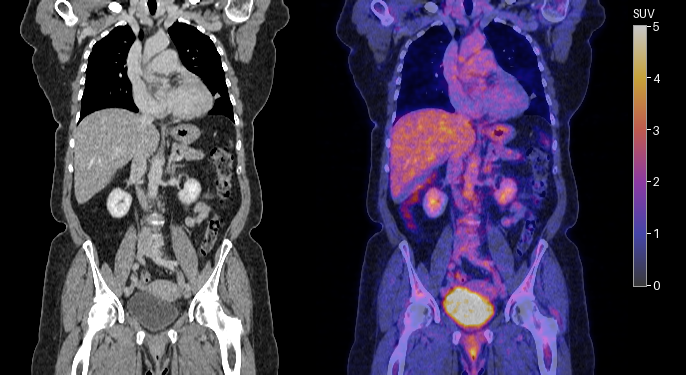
18F-FDG PET/CT, coronal reformat; left: CT; right: fused PET/CT.
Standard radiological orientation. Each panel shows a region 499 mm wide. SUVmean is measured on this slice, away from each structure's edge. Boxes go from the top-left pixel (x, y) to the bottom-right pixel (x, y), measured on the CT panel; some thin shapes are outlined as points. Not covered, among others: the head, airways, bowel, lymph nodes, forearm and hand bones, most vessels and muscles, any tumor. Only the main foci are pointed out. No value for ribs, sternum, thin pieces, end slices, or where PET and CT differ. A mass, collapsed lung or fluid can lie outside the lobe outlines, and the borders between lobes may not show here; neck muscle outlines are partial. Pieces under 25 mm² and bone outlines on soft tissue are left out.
The plane lies in the middle of the trunk.
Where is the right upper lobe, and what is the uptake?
At (85, 26) to (133, 83); SUVmean about 0.6.
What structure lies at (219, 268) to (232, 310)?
Left gluteus minimus, SUVmean about 1.0.
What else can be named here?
Left ilium and acetabulum: outline (226, 238) (230, 242) (230, 248) (221, 264) (218, 276) (218, 284) (216, 285) (218, 299) (216, 301) (207, 301) (194, 308) (192, 320) (189, 320) (188, 309) (190, 304) (195, 294) (216, 269) (219, 263) (221, 247); SUVmean about 1.6
Right femur: outline (100, 302) (110, 304) (113, 307) (113, 323) (102, 327) (91, 337) (86, 374) (71, 374) (74, 356) (87, 333) (87, 319) (90, 307); SUVmean about 1.0
Left inferior pubic (ischiopubic) ramus: (168, 328) to (175, 342)
Right humerus: (55, 0) to (76, 25); SUVmean about 1.2
Left lower lobe: (208, 97) to (233, 121); SUVmean about 0.6
Right clavicle: (109, 2) to (120, 12)
Myocardium: outline (180, 77) (194, 77) (207, 86) (212, 96) (210, 110) (191, 119) (180, 119) (168, 111) (168, 107) (173, 111) (189, 114) (190, 112) (199, 111) (206, 104) (204, 92) (195, 83) (176, 85) (176, 81); SUVmean about 1.2
Right atrium: (132, 86) to (163, 115); SUVmean about 1.5
Right middle lobe: (82, 79) to (131, 106); SUVmean about 0.6
Urinary bladder: (127, 291) to (177, 329); peak over SUV 5, where the scale ends
Left upper lobe: (168, 22) to (227, 96); SUVmean about 0.6
Left iliac artery: (162, 261) to (177, 267) and (185, 283) to (189, 288)
Left ventricle: (165, 84) to (205, 113); SUVmean about 1.6
Stomach: (170, 124) to (200, 145); SUVmean about 2.2
Right iliac artery: (132, 262) to (138, 269) and (124, 287) to (128, 291)
Left atrium: (166, 99) to (167, 104)
Left ribs: (178, 19) to (189, 23) and (197, 26) to (204, 33) and (209, 36) to (215, 42) and (217, 47) to (222, 55) and (222, 64) to (226, 70) and (225, 79) to (229, 87) and (229, 96) to (234, 104) and (234, 114) to (238, 125) and (237, 142) to (240, 149) and (237, 167) to (240, 173)
Portal and splenic vein: (173, 156) to (182, 160)
Right gluteus minimus: (81, 262) to (93, 305); SUVmean about 0.9
Left humerus: (225, 0) to (252, 21); SUVmean about 1.1
Inferior vena cava: (131, 154) to (148, 211) and (138, 225) to (151, 241) and (141, 112) to (152, 123); SUVmean about 1.9
Pancreas: (172, 144) to (203, 160); SUVmean about 1.7
Left iliac or femoral vein: (183, 289) to (189, 297)
Right inferior pubic (ischiopubic) ramus: (136, 330) to (143, 344)
Liver: (74, 109) to (158, 203); SUVmean about 2.6
Left iliac vein: (145, 247) to (165, 263)
Right ribs: (115, 22) to (125, 25) and (101, 32) to (107, 36) and (89, 39) to (95, 48) and (84, 51) to (89, 59) and (82, 64) to (85, 70) and (80, 77) to (84, 83) and (78, 90) to (81, 100) and (76, 112) to (79, 123) and (70, 139) to (73, 147) and (68, 165) to (71, 171)
Left adrenal gland: (167, 163) to (180, 175)
Right kidney: (107, 187) to (130, 216); SUVmean about 2.2
Right common iliac vein: (137, 242) to (147, 258); SUVmean about 1.8
Right thyroid lobe: (137, 0) to (148, 16); SUVmean about 1.6
Right lower lobe: outline (108, 101) (131, 101) (137, 111) (120, 108) (119, 106) (109, 106) (108, 108) (90, 111) (79, 121) (82, 107) (93, 103) (107, 103)
Right gluteus medius: (61, 251) to (84, 318); SUVmean about 0.9
Right ilium and acetabulum: outline (86, 240) (89, 240) (91, 244) (92, 260) (99, 275) (122, 307) (122, 321) (118, 320) (118, 313) (112, 310) (111, 306) (95, 305) (93, 301) (95, 297) (93, 272) (82, 246); SUVmean about 1.6
Left kidney: (178, 178) to (200, 201); SUVmean about 2.5
Left femur: (196, 300) to (241, 374); SUVmean about 1.1
Aorta: (143, 34) to (167, 63) and (147, 157) to (161, 196) and (143, 71) to (158, 83); SUVmean about 2.1
Right iliopsoas: (95, 229) to (135, 295); SUVmean about 0.8
Right iliac or femoral vein: (125, 287) to (132, 295)
Pulmonary artery: (148, 51) to (175, 72); SUVmean about 2.1
Left thyroid lobe: (154, 2) to (164, 18)
Left gluteus medius: (227, 249) to (248, 308); SUVmean about 0.9
Left clavicle: (190, 0) to (197, 3)
Left iliopsoas: (172, 227) to (219, 291); SUVmean about 0.8
There is a focus of increased uptake in the region below the hip bones, near the midline (peak SUV 4.4 in this picture), at (155, 351) to (157, 353).